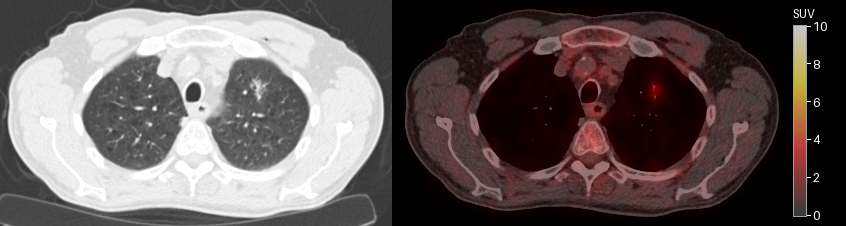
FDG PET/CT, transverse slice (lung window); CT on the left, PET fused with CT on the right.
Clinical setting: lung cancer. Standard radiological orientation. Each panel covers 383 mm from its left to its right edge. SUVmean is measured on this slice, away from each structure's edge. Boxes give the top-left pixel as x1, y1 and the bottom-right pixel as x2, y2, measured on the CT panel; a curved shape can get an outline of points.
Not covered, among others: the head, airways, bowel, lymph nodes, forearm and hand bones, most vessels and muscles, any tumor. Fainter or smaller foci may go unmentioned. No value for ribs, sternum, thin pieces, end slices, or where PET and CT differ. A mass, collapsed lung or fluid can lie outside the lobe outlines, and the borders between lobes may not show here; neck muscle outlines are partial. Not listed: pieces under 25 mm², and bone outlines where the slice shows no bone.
The slice passes through the chest.
Left upper lobe x1=206 y1=58 x2=308 y2=170: SUVmean 0.6. Right upper lobe x1=82 y1=55 x2=187 y2=170: SUVmean 0.5. The left deep back muscles are at x1=199 y1=175 x2=230 y2=196, SUVmean 1.2. Right deep back muscles, x1=157 y1=174 x2=188 y2=194, SUVmean 0.8. Left scapula: outline 348,122 352,126 340,137 339,148 332,160 310,181 310,189 314,195 308,197 295,191 281,198 282,189 299,187 327,164 337,145 337,125. Right scapula: outline 41,117 55,121 54,144 61,158 85,183 102,188 103,199 95,192 77,193 79,181 55,153 52,133 41,124. Sternum at x1=166 y1=26 x2=231 y2=47. The vertebrae (parts of two levels) are at x1=177 y1=120 x2=211 y2=154 and x1=177 y1=162 x2=188 y2=167 and x1=200 y1=162 x2=211 y2=167 and outline 175,165 188,169 205,168 211,165 211,168 194,182 192,190 188,177 182,171 177,170 and x1=214 y1=171 x2=228 y2=182 and x1=160 y1=172 x2=171 y2=179, SUVmean 2.3. Right ribs: x1=137 y1=38 x2=154 y2=54 and x1=83 y1=69 x2=101 y2=91 and x1=74 y1=115 x2=82 y2=134 and x1=88 y1=148 x2=104 y2=167 and x1=135 y1=159 x2=172 y2=178. The left ribs are at x1=244 y1=42 x2=265 y2=56 and x1=292 y1=72 x2=310 y2=91 and x1=311 y1=106 x2=318 y2=125 and x1=296 y1=137 x2=308 y2=159 and outline 213,154 225,165 238,170 279,171 279,173 273,178 265,179 230,177 214,159.
There is a focus of increased uptake in the left lung field, in or next to the left upper lobe (peak SUV 3.3 in this picture), at x1=255 y1=85 x2=262 y2=96.